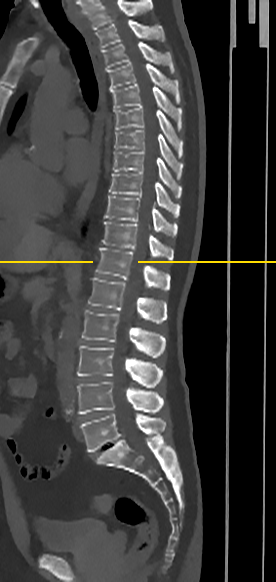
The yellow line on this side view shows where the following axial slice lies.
Level: T12.
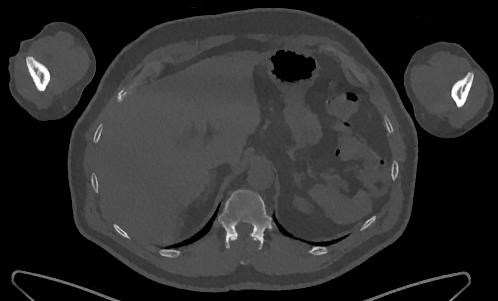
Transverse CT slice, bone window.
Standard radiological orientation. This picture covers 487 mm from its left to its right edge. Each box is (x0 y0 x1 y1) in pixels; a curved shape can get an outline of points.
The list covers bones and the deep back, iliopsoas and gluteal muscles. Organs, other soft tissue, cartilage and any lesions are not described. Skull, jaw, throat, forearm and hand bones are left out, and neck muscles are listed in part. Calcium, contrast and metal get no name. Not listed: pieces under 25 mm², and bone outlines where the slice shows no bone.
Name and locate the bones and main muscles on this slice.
Structures:
T12 vertebra: (218 190 269 249)
Left 8th rib: (384 114 393 131)
Left 9th rib: (392 160 397 179)
Left 10th rib: (360 216 376 230)
Left 11th rib: (309 246 326 255)
Right 7th rib: (118 91 124 101)
Right 8th rib: (93 123 102 142)
Right 9th rib: (92 172 97 191)
Right 10th rib: (113 223 129 238)
Right 11th rib: (158 249 179 256)
Left humerus: (451 70 473 106)
Right humerus: (26 55 51 91)
Left deep back muscles: (252 240 317 272)
Right deep back muscles: (170 240 239 273)